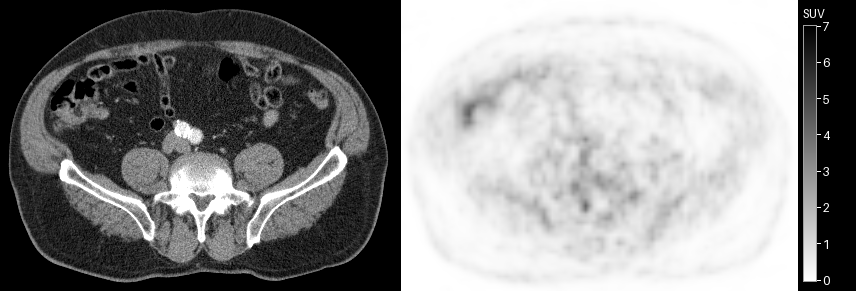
FDG PET/CT, axial view; left: CT; right: PET, darker meaning more uptake.
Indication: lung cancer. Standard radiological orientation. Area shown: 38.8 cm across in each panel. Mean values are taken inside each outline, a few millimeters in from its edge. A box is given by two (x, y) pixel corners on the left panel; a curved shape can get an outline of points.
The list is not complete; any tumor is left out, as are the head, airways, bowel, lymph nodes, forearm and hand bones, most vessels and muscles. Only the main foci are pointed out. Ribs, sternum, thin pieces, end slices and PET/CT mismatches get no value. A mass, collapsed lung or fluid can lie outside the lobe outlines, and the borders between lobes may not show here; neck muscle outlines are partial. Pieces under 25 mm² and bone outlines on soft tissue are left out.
The slice passes through the pelvis.
On this slice:
Left common iliac artery: (189, 128)-(201, 143)
Right common iliac artery: (173, 119)-(189, 137)
Left common iliac vein: (179, 141)-(189, 151)
Right common iliac vein: (162, 135)-(178, 152)
Left deep back muscles: (209, 219)-(243, 258); SUVmean about 0.8
Right deep back muscles: (158, 213)-(195, 258); SUVmean about 0.9
Left gluteus medius: (265, 178)-(341, 238); SUVmean about 0.7
Right gluteus medius: (62, 185)-(137, 237); SUVmean about 0.8
Left iliopsoas: (235, 144)-(325, 191); SUVmean about 1.1
Right psoas: (122, 148)-(166, 189); SUVmean about 1.2
Right iliacus: (92, 175)-(128, 192)
Left ilium: outline (335, 145) (346, 156) (340, 172) (325, 183) (279, 204) (261, 227) (257, 243) (249, 246) (247, 224) (255, 215) (262, 196) (305, 181); SUVmean about 1.3
Right ilium: outline (64, 159) (71, 159) (82, 175) (110, 192) (138, 199) (154, 222) (152, 241) (144, 238) (138, 222) (124, 209) (77, 184) (61, 180) (59, 168); SUVmean about 1.5
Sacrum: (247, 199)-(254, 206)
Vertebrae (parts of two levels): outline (181, 170) (195, 178) (206, 178) (223, 170) (229, 176) (231, 186) (248, 195) (246, 200) (227, 204) (221, 212) (220, 207) (214, 207) (204, 222) (203, 241) (199, 241) (198, 225) (188, 204) (173, 206) (155, 200) (159, 193) (172, 189) (173, 175) (178, 175) and (178, 205)-(188, 212); SUVmean about 2.0